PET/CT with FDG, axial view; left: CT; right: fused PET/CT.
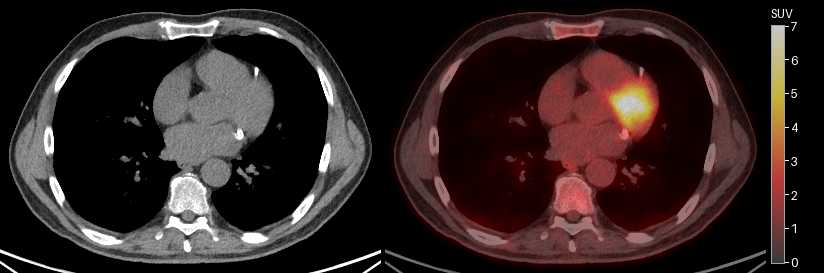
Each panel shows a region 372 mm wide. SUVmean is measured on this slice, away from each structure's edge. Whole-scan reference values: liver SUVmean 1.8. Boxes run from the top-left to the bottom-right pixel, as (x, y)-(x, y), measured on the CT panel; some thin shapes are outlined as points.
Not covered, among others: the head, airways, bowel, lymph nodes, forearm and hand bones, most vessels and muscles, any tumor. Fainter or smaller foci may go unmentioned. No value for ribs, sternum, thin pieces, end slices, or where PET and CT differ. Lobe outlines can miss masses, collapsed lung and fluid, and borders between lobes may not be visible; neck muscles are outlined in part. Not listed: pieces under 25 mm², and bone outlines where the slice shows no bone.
The slice passes through the chest.
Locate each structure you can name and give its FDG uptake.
Anatomy and uptake:
- Left lower lobe: (212, 150)-(311, 230); SUVmean 0.7, well below the liver
- Right lower lobe: (54, 134)-(177, 233); SUVmean 0.6, well below the liver
- Right middle lobe: (54, 40)-(204, 154); SUVmean 0.4, well below the liver
- Left upper lobe: (215, 35)-(327, 183); SUVmean 0.3, well below the liver
- Right upper lobe: (91, 38)-(202, 53)
- Myocardium: (225, 77)-(275, 134); SUVmean 4.5, well above the liver
- Left atrium: (166, 122)-(238, 160); SUVmean 1.5, below the liver
- Right atrium: (152, 72)-(187, 123); SUVmean 1.4, below the liver
- Left ventricle: (223, 103)-(230, 115) and (250, 103)-(256, 112)
- Right ventricle: (196, 51)-(249, 95); SUVmean 1.6, similar to the liver
- Aorta: (189, 94)-(219, 122) and (200, 158)-(230, 186); SUVmean 1.5, below the liver
- Left deep back muscles: (192, 233)-(234, 251); SUVmean 0.8
- Right deep back muscles: (141, 230)-(182, 251); SUVmean 0.8
- Sternum: (169, 23)-(213, 37)
- Vertebrae (parts of two levels): (170, 176)-(206, 214) and outline (171, 220) (182, 224) (204, 221) (210, 228) (217, 229) (217, 239) (215, 240) (211, 233) (204, 228) (198, 228) (188, 234) (174, 226) (165, 228) and (156, 230)-(162, 238) and (184, 240)-(190, 251); SUVmean 2.0
- Right ribs: (54, 63)-(72, 93) and (45, 129)-(53, 156) and (51, 179)-(64, 207) and (85, 231)-(122, 244)
- Left ribs: (320, 73)-(333, 106) and (319, 146)-(329, 173) and (291, 198)-(311, 224) and (240, 233)-(264, 242)